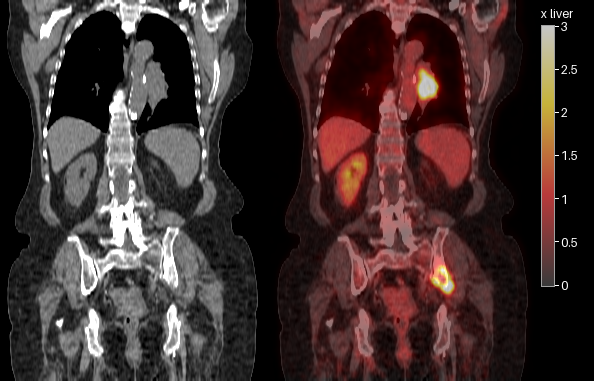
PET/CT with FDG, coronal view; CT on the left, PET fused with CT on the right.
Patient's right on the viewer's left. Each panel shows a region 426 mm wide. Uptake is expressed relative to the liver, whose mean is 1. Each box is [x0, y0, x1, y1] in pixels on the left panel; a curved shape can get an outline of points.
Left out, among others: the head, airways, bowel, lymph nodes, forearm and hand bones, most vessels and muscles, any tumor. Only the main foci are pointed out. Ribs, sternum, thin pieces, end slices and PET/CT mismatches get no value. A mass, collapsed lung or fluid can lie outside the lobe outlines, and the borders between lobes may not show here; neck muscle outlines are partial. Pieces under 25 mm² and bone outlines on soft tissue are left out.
The plane lies in the back part of the trunk.
On this slice:
- Left kidney: [152, 162, 156, 165]
- Right kidney: [65, 153, 96, 205]; about 1.4 x liver
- Liver: [48, 119, 99, 174]; mean uptake on this slice 1.0 times the whole liver's mean
- Lower lobe of the left lung: [137, 87, 198, 133]; about 0.3 x liver
- Lower lobe of the right lung: [48, 59, 121, 130]; about 0.4 x liver
- Upper lobe of the left lung: [137, 16, 194, 102]; about 0.2 x liver
- Upper lobe of the right lung: [60, 12, 123, 71]; about 0.2 x liver
- Spleen: [144, 125, 200, 186]; about 0.8 x liver
- Aorta: [129, 41, 153, 118]; about 0.8 x liver
- Pulmonary artery: [148, 62, 157, 71]
- Left gluteus maximus: [202, 278, 222, 324]; about 0.3 x liver
- Right gluteus maximus: [38, 287, 59, 324]; about 0.3 x liver
- Left gluteus medius: [174, 234, 203, 299]; about 0.4 x liver
- Right gluteus medius: [51, 240, 78, 289]; about 0.3 x liver
- Left psoas muscle: [137, 172, 139, 177]
- Right psoas muscle: [97, 169, 106, 202]
- Left iliac bone: [163, 228, 178, 286]; about 0.7 x liver away from the focus
- Left pelvic bone: [163, 306, 180, 355]; about 0.4 x liver
- Right iliac bone: outline 72,234 75,234 79,240 85,255 89,256 94,262 96,283 93,289 90,289 85,296 81,289 81,259 75,244 69,243 67,239; about 0.7 x liver
- Right pelvic bone: [85, 309, 102, 355]; about 0.4 x liver
- Sacrum: [94, 240, 162, 277]; about 0.6 x liver
- Left clavicle: [180, 0, 188, 8]
- Right femur: [57, 319, 61, 327]
- Left humerus: [202, 0, 228, 24]; about 0.1 x liver
- Left scapula: [209, 59, 218, 102] and [202, 12, 217, 33] and [188, 3, 195, 15]; about 0.4 x liver
- Right scapula: outline 53,9 69,9 69,11 67,15 57,19 55,24 52,25 49,36 43,36 41,40 40,31 42,25 47,24; about 0.4 x liver
- Vertebrae (parts of 13 levels): [120, 3, 140, 18] and [122, 16, 135, 27] and [125, 28, 129, 33] and [119, 91, 121, 96] and [111, 97, 125, 108] and [111, 112, 129, 124] and [108, 125, 132, 140] and [106, 144, 134, 158] and [107, 159, 132, 177] and [110, 181, 113, 193] and [129, 181, 135, 193] and outline 112,197 115,197 117,209 119,206 125,206 130,197 133,197 137,203 140,200 145,200 146,205 132,206 132,224 128,221 128,215 125,211 121,212 121,224 117,224 115,211 100,211 102,206 107,206 111,202 and [110, 212, 140, 236] and [133, 225, 151, 243] and [100, 228, 123, 243]; about 0.7 x liver
- Right ribs: [97, 0, 111, 8] and [117, 9, 118, 15] and [75, 19, 81, 27] and [65, 34, 69, 43] and [60, 50, 63, 55] and [56, 62, 60, 68] and [51, 75, 55, 83] and [49, 91, 52, 96] and [46, 106, 50, 118] and [43, 128, 46, 136] and [43, 150, 46, 158] and [45, 175, 48, 180]
- Left ribs: outline 143,6 151,6 152,9 162,9 163,12 167,12 168,18 166,18 165,15 158,15 157,11 144,11 and [180, 25, 185, 30] and [188, 37, 192, 43] and [191, 50, 195, 55] and [193, 62, 197, 68] and [195, 75, 199, 83] and [196, 91, 199, 99] and [197, 106, 199, 115] and [200, 128, 203, 136] and [202, 150, 205, 158] and [201, 175, 204, 180]
A focus of increased uptake lies in the chest, left of the midline, next to the lower lobe of the left lung and the upper lobe of the left lung, at [148, 72, 168, 99]; peak above the display maximum of 3 x liver. Focal uptake at the edge of the left iliac bone, at [163, 265, 183, 293]: peak above the display maximum of 3 x liver.